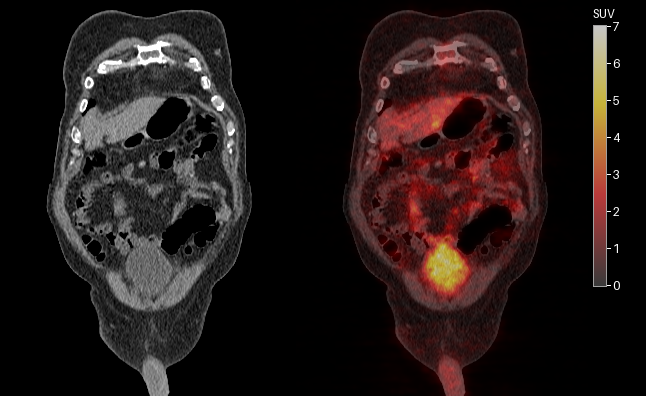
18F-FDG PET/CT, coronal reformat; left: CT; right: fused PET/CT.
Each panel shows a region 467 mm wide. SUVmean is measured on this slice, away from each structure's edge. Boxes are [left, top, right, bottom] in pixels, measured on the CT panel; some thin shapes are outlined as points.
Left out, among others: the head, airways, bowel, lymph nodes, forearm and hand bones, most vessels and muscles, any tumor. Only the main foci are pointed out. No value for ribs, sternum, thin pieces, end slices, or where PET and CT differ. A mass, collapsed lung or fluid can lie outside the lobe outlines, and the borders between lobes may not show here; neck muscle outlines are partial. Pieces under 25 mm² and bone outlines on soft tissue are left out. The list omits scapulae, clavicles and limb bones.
The plane lies in the front part of the trunk.
Liver, [82, 98, 165, 149], mean SUV 2.0. Middle lobe of the right lung: [87, 99, 93, 106]. The stomach with its contents is at [120, 96, 191, 149], mean SUV 0.4; within 1 cm of its outline or inside it: SUV up to 4.1 here. Sternum: [138, 41, 161, 65]. Right ribs: [97, 62, 108, 72] and [84, 77, 92, 87] and [80, 99, 85, 110] and [71, 126, 79, 142]. Left ribs: [190, 58, 200, 70] and [202, 77, 210, 89] and [211, 96, 219, 100] and [218, 103, 223, 110].
Further areas of uptake in the abdomen or pelvis: [131, 244, 166, 288]; SUV up to 6.4 here.